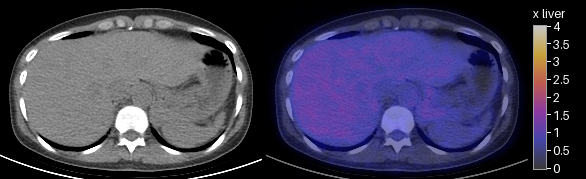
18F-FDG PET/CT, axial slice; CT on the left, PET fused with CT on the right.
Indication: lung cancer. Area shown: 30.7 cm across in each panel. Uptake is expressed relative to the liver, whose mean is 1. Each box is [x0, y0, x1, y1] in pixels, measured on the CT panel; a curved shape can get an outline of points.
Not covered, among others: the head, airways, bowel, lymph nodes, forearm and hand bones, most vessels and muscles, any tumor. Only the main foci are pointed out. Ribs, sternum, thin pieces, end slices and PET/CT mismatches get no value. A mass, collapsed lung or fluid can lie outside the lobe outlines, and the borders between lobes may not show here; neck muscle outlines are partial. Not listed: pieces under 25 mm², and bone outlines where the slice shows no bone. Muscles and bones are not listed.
Lower chest and upper abdomen.
| Structure | Location | Uptake |
|---|---|---|
| liver | [26, 32, 201, 145] | here 1.0 times the whole liver's mean |
| left lower lobe | [213, 44, 232, 63] and [151, 129, 167, 145] and [191, 144, 209, 150] | - |
| right lower lobe | [46, 135, 105, 150] | - |
| right middle lobe | [67, 32, 87, 37] | - |
| left upper lobe | [192, 33, 221, 45] | - |
| spleen | [161, 112, 225, 147] | mean uptake 0.7 times the liver's |
| stomach | [153, 64, 228, 124] | mean uptake 0.6 times the liver's |
| aorta | [132, 88, 152, 106] | mean uptake 0.8 times the liver's |
| inferior vena cava | [110, 85, 123, 98] | - |